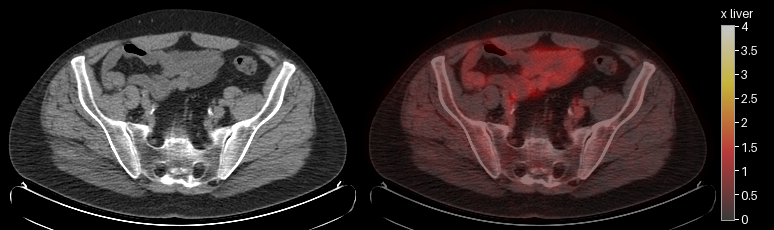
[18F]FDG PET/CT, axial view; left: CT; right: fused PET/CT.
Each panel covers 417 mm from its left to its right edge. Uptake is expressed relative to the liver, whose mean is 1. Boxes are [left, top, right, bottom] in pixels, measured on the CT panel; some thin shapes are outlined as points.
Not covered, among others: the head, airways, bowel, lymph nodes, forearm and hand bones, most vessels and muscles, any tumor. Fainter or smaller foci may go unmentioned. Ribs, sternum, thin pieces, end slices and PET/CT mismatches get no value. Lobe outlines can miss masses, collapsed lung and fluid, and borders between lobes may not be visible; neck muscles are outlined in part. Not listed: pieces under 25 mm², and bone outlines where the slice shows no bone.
Pelvic level.
| Structure | Location | Uptake |
|---|---|---|
| left iliac artery | [218, 100, 223, 105] | - |
| right iliac artery | [141, 90, 147, 97] | - |
| left iliac vein | [213, 106, 223, 117] | - |
| right iliac vein | [141, 98, 150, 109] | - |
| right deep back muscles | [148, 180, 170, 191] | - |
| left gluteus maximus | [221, 148, 305, 194] | mean uptake 0.2 times the liver's |
| right gluteus maximus | [50, 140, 135, 193] | mean uptake 0.3 times the liver's |
| left gluteus medius | outline 304,84 311,89 309,133 301,140 249,159 247,155 255,143 294,110 299,90 | mean uptake 0.3 times the liver's |
| right gluteus medius | [43, 83, 109, 154] | mean uptake 0.4 times the liver's |
| left gluteus minimus | outline 294,75 297,76 298,86 290,111 276,125 259,132 281,106 287,85 | mean uptake 0.2 times the liver's |
| right gluteus minimus | outline 68,73 73,77 80,103 95,125 85,120 73,107 67,93 | - |
| left iliopsoas | [222, 69, 279, 120] | mean uptake 0.3 times the liver's |
| right iliopsoas | [89, 78, 139, 119] | mean uptake 0.3 times the liver's |
| left ilium | outline 284,62 292,64 294,71 287,81 278,109 256,130 234,169 225,178 221,178 222,153 231,136 231,127 250,119 261,110 | mean uptake 0.5 times the liver's |
| right ilium | outline 79,56 83,57 85,74 97,108 109,118 126,124 125,131 139,166 139,173 135,178 121,165 103,128 80,102 71,65 71,61 | mean uptake 0.6 times the liver's |
| sacrum | [126, 123, 230, 187] | mean uptake 0.4 times the liver's |